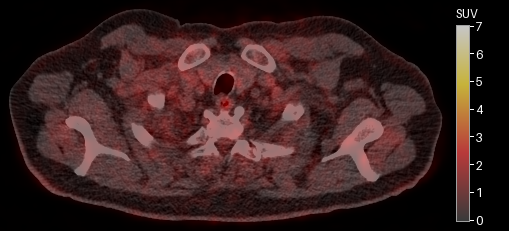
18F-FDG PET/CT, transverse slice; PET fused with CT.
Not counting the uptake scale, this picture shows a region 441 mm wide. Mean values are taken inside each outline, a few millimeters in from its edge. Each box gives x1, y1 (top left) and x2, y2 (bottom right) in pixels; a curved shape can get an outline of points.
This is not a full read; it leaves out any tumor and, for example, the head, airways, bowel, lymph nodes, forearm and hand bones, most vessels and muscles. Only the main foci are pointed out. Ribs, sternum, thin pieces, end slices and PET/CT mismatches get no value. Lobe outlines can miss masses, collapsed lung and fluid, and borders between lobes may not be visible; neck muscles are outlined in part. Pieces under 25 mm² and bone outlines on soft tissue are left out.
Lower neck and top of the chest.
Anatomy and uptake:
Left thyroid lobe: x1=226 y1=62 x2=254 y2=91; SUVmean 1.0
Right thyroid lobe: x1=199 y1=62 x2=225 y2=84; SUVmean 1.1
Left deep back muscles: x1=229 y1=156 x2=262 y2=185; SUVmean 0.9
Right deep back muscles: x1=184 y1=156 x2=218 y2=181; SUVmean 0.9
Left clavicle: x1=242 y1=45 x2=275 y2=71; SUVmean 0.9
Right clavicle: x1=178 y1=44 x2=209 y2=69; SUVmean 1.1
Left scapula: outline 366,118 374,118 382,127 381,134 363,146 370,166 378,174 374,180 366,179 348,155 325,160; SUVmean 1.0
Right scapula: outline 71,116 84,118 102,145 122,153 126,159 102,153 92,160 84,174 78,174 75,170 83,160 85,140 81,132 67,125 66,120; SUVmean 0.8
Vertebrae (parts of two levels): x1=207 y1=110 x2=242 y2=137 and x1=189 y1=139 x2=217 y2=157 and x1=232 y1=141 x2=260 y2=160; SUVmean 1.0
Right ribs: x1=149 y1=96 x2=163 y2=107 and x1=133 y1=125 x2=153 y2=144 and x1=187 y1=129 x2=205 y2=144
Left ribs: x1=283 y1=105 x2=303 y2=121 and x1=250 y1=139 x2=291 y2=155